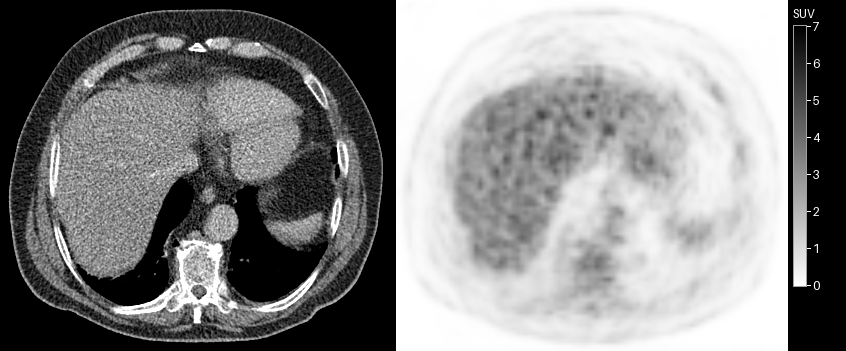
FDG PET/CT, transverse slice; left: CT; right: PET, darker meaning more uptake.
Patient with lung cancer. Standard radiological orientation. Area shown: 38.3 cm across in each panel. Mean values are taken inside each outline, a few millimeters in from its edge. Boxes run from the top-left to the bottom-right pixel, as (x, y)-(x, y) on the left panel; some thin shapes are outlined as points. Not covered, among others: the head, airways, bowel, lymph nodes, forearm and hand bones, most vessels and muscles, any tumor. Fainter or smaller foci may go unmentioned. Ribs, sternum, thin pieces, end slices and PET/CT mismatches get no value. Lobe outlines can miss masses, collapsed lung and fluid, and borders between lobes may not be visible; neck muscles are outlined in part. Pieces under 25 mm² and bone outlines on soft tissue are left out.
Level of the lung bases and upper abdomen.
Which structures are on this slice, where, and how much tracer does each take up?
Structures:
- Liver: (58, 84)-(197, 274); mean SUV 3.1
- Lower lobe of the left lung: (227, 187)-(325, 300); mean SUV 0.6
- Lower lobe of the right lung: outline (177, 181) (188, 184) (191, 194) (185, 214) (169, 230) (163, 243) (168, 277) (162, 291) (151, 300) (132, 305) (107, 299) (86, 282) (78, 267) (96, 278) (117, 278) (134, 269) (147, 252) (161, 207); mean SUV 0.9
- Upper lobe of the left lung: (332, 149)-(336, 159)
- Spleen: (267, 213)-(322, 242); mean SUV 2.1
- Heart muscle: (223, 110)-(303, 182); mean SUV 2.2
- Left ventricle: (260, 132)-(282, 149)
- Right ventricle: (198, 78)-(293, 134); mean SUV 2.4
- Aorta: (203, 204)-(237, 240); mean SUV 2.1
- IVC: (167, 150)-(197, 175); mean SUV 2.3
- Left paraspinal muscles: (204, 307)-(251, 326); mean SUV 0.9
- Right paraspinal muscles: (152, 309)-(191, 323); mean SUV 0.9
- Sternum: (190, 43)-(204, 50)
- Vertebrae (parts of two levels): (167, 241)-(229, 312) and (195, 306)-(200, 322); mean SUV 2.8
- Right ribs: (50, 141)-(59, 195) and (55, 227)-(82, 283) and outline (175, 283) (179, 285) (178, 291) (156, 311) (120, 312) (113, 309) (148, 303)
- Left ribs: (304, 74)-(326, 108) and (337, 141)-(346, 177) and (330, 198)-(340, 235) and outline (315, 273) (313, 282) (308, 288) (285, 308) (274, 311) (257, 309) (285, 300) and (219, 283)-(225, 294)